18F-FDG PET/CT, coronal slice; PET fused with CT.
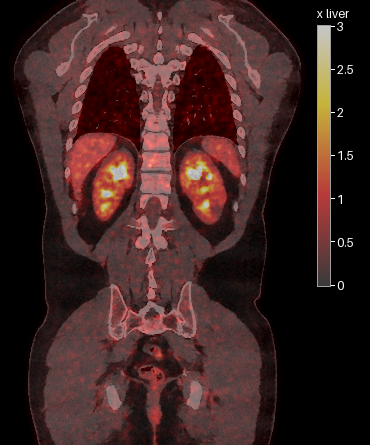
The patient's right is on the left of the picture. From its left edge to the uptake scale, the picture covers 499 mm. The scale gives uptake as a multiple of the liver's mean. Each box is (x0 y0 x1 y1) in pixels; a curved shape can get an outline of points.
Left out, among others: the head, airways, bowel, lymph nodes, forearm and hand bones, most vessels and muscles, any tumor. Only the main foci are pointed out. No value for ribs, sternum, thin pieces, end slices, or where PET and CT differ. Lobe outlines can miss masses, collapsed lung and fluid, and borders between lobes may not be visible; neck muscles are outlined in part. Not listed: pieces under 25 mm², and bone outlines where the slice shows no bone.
The plane lies in the back part of the trunk.
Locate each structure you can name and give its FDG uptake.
Left kidney (180 149 225 223): mean uptake 1.3 times the liver's. The right kidney is at (91 146 134 219), mean uptake 1.4 times the liver's. Liver (70 131 116 200): here 1.0 times the whole liver's mean. Left lower lobe (173 45 235 149): mean uptake 0.4 times the liver's. Right lower lobe, (74 66 139 146), mean uptake 0.4 times the liver's. The left upper lobe is at outline 199,45 207,46 207,48 216,57 221,70 223,71 224,79 219,74 219,71 215,66 210,52 203,46. Right upper lobe, (87 45 130 85), mean uptake 0.4 times the liver's. The spleen is at (201 135 239 175), mean uptake 0.9 times the liver's. Left deep back muscles (155 235 194 306) and (162 16 181 60): mean uptake 0.3 times the liver's. Right deep back muscles (108 235 146 308) and (134 16 156 60): mean uptake 0.3 times the liver's. The left gluteus maximus is at (202 304 257 444) and (182 414 198 431), mean uptake 0.2 times the liver's. Right gluteus maximus (48 300 121 444): mean uptake 0.2 times the liver's. Left gluteus medius, (192 285 210 328), mean uptake 0.2 times the liver's. Right gluteus medius, (96 289 107 319), mean uptake 0.2 times the liver's. The left psoas is at (171 192 181 216). Left ilium, (177 280 195 336), mean uptake 0.4 times the liver's. The left ischium is at (187 379 201 408), mean uptake 0.3 times the liver's. Left hip bone at (183 371 187 375). The right ilium is at (107 282 125 339), mean uptake 0.5 times the liver's. Right ischium (105 384 120 410): mean uptake 0.3 times the liver's. The sacrum is at (122 300 181 335), mean uptake 0.5 times the liver's. The left scapula is at outline 220,14 231,14 228,23 242,37 249,66 256,69 259,74 259,85 255,85 255,82 250,78 248,67 245,63 243,44 238,35 219,18, mean uptake 0.4 times the liver's. Right scapula outline 94,11 96,14 95,18 93,18 84,28 80,29 74,37 71,59 66,69 61,74 58,74 56,67 58,64 61,63 61,61 68,59 71,53 71,41 73,37 77,33 77,31 87,23 87,17 83,14 84,12 86,12 87,14 92,14: mean uptake 0.4 times the liver's. Vertebrae (parts of 16 levels) (157 11 160 18) and (158 26 160 31) and (157 39 160 48) and (138 44 142 51) and (175 45 179 51) and (152 51 164 63) and (138 59 177 75) and (144 75 153 85) and (161 75 170 85) and (145 94 154 111) and (157 94 167 111) and (144 112 167 129) and (142 131 168 148) and (140 152 170 168) and (140 172 170 191) and (140 194 167 208) and (129 215 150 246) and (152 217 174 248) and (135 235 140 246) and (161 236 167 246) and (145 247 154 264) and (147 270 155 285) and (147 289 154 298): mean uptake 0.7 times the liver's. Right ribs: outline 120,31 128,32 126,39 110,41 88,60 88,56 94,46 and (122 42 135 53) and (129 59 137 69) and (80 66 92 81) and (135 72 142 81) and (76 85 84 96) and (141 91 146 100) and (72 101 81 113) and (142 107 146 118) and (69 119 76 130) and (66 137 71 149) and (65 167 68 176) and (73 204 76 213). Left ribs at (188 34 207 45) and (180 45 191 54) and outline 209,46 212,46 214,49 218,50 226,57 229,68 209,48 and (179 61 184 69) and (225 74 234 88) and (172 75 178 84) and (168 91 173 100) and (230 94 239 105) and (166 109 169 119) and (232 110 240 120) and (237 126 243 136) and (238 145 243 156) and (240 174 243 184) and (233 201 236 210).
Increased uptake in or close to the left kidney lies at (186 161 207 179), (199 200 208 209) and (200 187 207 191); highest among them: peak above 3 times the liver's mean, the top of the scale. On PET there is increased uptake at (101 190 112 198), (101 204 107 210) and (108 162 127 180), in or next to the right kidney (brightest of these: peak above 3 times the liver's mean, the top of the scale).